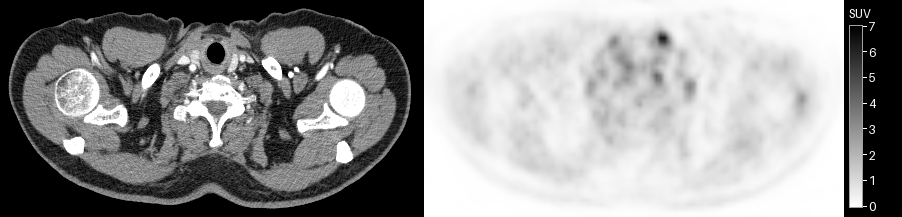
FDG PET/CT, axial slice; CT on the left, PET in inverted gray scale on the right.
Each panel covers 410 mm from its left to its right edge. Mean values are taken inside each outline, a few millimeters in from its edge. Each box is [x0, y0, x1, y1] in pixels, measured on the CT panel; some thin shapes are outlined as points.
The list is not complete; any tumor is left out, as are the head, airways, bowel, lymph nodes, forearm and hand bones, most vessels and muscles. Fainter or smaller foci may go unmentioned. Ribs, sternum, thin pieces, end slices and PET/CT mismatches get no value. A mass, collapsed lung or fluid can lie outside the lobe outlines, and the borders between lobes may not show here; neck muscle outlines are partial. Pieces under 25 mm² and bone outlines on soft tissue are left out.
The slice passes through the lower neck.
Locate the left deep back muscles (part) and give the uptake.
At [223, 120, 250, 153]; SUVmean 1.1.
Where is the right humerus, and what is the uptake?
At [55, 69, 99, 117]; SUVmean 0.5.
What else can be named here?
Left clavicle: [262, 56, 280, 79]
Left humerus: [327, 79, 364, 119]; SUVmean 0.5
Left scapula: [298, 102, 350, 131] and [336, 141, 352, 162]; SUVmean 0.8
Right thyroid lobe: [190, 50, 199, 64]
Left thyroid lobe: [228, 53, 237, 72]
Right deep back muscles (part): [180, 119, 208, 149]; SUVmean 1.3
Right scapula: [81, 104, 126, 125] and [63, 137, 84, 153]; SUVmean 0.7
Vertebrae (parts of two levels): [212, 76, 228, 81] and outline 204,84 231,87 241,97 256,97 250,102 250,107 243,105 239,115 225,119 219,130 220,143 214,146 209,144 214,135 209,120 203,115 192,115 192,105 194,102 202,105 217,124 234,104 225,99 186,95 and [174, 102, 196, 119]; SUVmean 1.5
Right clavicle: [142, 63, 159, 89]
Focal uptake in the lower neck, left of the midline, in front of the spine, at [230, 31, 246, 48]: peak SUV 6.3 in this picture. A focus of increased uptake lies in the lower neck, left of the midline, next to the spine and the left thyroid lobe, at [228, 70, 238, 84]; peak SUV 4.2 in this picture. There is a focus of increased uptake in the lower neck, right of the midline, in front of the spine (peak SUV 3.5 in this picture), at [193, 53, 209, 80]. There is a focus of increased uptake in the lower neck, right of the midline, in front of the spine (peak SUV 3.3 in this picture), at [186, 37, 193, 46]. A focus of increased uptake lies in the lower neck, far left of the midline, at [262, 82, 269, 93]; peak SUV 3.3 in this picture.